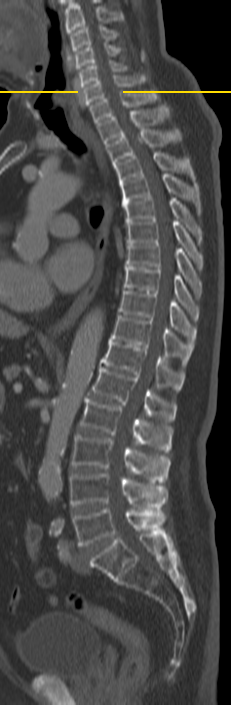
The yellow line on this side view shows where the following axial slice lies.
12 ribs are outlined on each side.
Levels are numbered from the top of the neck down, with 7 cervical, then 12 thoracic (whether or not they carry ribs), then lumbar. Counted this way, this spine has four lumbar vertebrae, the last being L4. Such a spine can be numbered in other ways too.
The line runs through the body of C6.
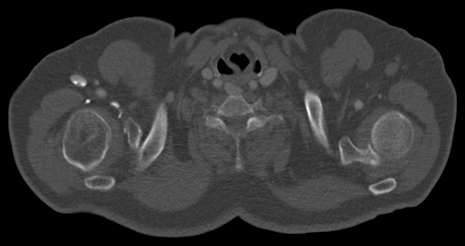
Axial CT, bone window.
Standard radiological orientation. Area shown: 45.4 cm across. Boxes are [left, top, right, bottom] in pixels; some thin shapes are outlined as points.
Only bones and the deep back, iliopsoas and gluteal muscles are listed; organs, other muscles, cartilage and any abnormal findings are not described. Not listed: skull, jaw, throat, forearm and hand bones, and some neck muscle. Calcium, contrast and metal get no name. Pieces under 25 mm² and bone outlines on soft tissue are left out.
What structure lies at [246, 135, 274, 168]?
Left deep back muscles (part).
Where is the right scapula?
At [84, 172, 114, 189] and [124, 123, 140, 150].
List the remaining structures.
Right humerus: [62, 109, 111, 171]
Right deep back muscles (part): [198, 135, 228, 165]
Left scapula: [339, 137, 383, 165] and [369, 178, 396, 194]
Right clavicle: [131, 106, 165, 170]
Left humerus: [369, 110, 413, 160]
Left clavicle: [305, 92, 330, 152]
C6 vertebra: [213, 96, 264, 116] and [210, 122, 226, 132] and [247, 123, 260, 132] and [247, 117, 257, 123]
Part of C7: [247, 116, 277, 125] and [206, 117, 220, 125] and [233, 134, 240, 142] and [236, 157, 240, 167]